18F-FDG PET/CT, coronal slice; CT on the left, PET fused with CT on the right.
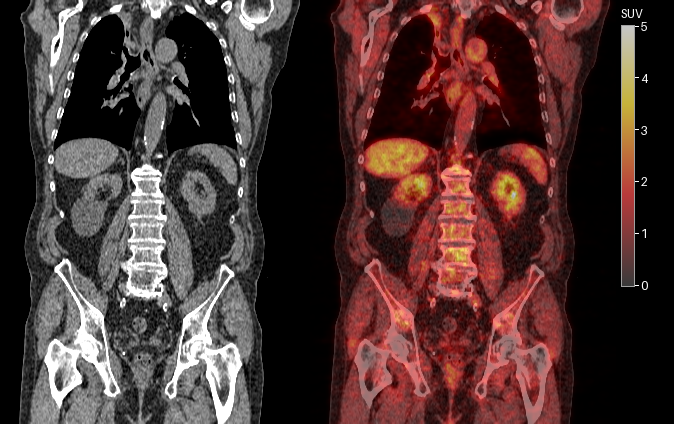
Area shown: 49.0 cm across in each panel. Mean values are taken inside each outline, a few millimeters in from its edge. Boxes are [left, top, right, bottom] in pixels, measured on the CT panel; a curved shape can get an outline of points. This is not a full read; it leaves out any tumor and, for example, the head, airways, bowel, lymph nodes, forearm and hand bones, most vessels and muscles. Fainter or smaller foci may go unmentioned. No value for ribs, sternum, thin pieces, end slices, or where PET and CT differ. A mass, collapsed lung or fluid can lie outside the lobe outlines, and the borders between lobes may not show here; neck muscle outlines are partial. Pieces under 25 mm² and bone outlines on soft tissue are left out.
The plane lies in the middle of the trunk.
Outlined structures:
Right adrenal: [117, 154, 124, 164]
Left kidney: [180, 169, 215, 217]; mean SUV 2.6
Right kidney: [71, 173, 121, 235]; mean SUV 1.2
Liver: [54, 139, 117, 177]; mean SUV 2.8
Lower lobe of the left lung: [166, 73, 235, 151]; mean SUV 0.4
Lower lobe of the right lung: [54, 69, 139, 147] and [128, 86, 132, 89]; mean SUV 0.4
Middle lobe of the right lung: [75, 69, 103, 76]
Upper lobe of the left lung: [166, 13, 224, 74]; mean SUV 0.4
Upper lobe of the right lung: [75, 15, 127, 72]; mean SUV 0.3
Spleen: [188, 143, 237, 185]; mean SUV 2.0
Aorta: [144, 92, 165, 153] and [155, 39, 176, 63]; mean SUV 1.7
Left iliac vein: [159, 291, 171, 305]; mean SUV 1.7
Pulmonary artery: [171, 62, 186, 80]
Left gluteus medius: [222, 280, 249, 337]; mean SUV 1.1
Right gluteus medius: [37, 276, 63, 346]; mean SUV 1.2
Left gluteus minimus: [208, 300, 223, 340]; mean SUV 0.9
Right gluteus minimus: [57, 287, 80, 339]; mean SUV 1.0
Left iliopsoas muscle: outline 166,201 172,204 188,242 191,276 188,292 191,293 202,281 208,280 215,272 218,274 214,290 188,312 182,310 182,300 173,286 170,275 167,254; mean SUV 1.3
Right iliopsoas muscle: outline 124,199 127,201 125,254 119,261 117,271 105,291 104,303 100,309 95,307 79,290 74,272 85,276 98,289 104,288 100,261 105,236 114,219 117,208; mean SUV 1.3
Left iliac bone, acetabulum and ischium: outline 220,265 227,266 233,272 233,275 225,283 209,310 205,329 210,342 193,347 193,354 197,356 197,361 193,365 189,365 187,369 182,370 178,375 176,393 174,397 169,399 164,390 166,383 172,378 177,367 183,319 189,311 196,308 215,290 219,280; mean SUV 1.3
Right iliac bone, acetabulum and ischium: outline 63,259 67,259 69,263 72,279 78,290 102,315 109,367 118,388 118,393 114,397 105,393 105,383 100,371 92,361 84,357 87,355 86,347 78,340 81,311 65,281 54,271 55,266; mean SUV 1.4
Sacrum: [128, 289, 158, 297]
Left clavicle: [205, 0, 216, 3]
Left femur: [190, 340, 240, 423]; mean SUV 0.9
Right femur: [45, 338, 92, 406]; mean SUV 0.9
Left humerus: [240, 0, 272, 23]; mean SUV 0.6
Left scapula: [239, 13, 254, 29] and [222, 0, 230, 12]; mean SUV 1.2
Right scapula: outline 78,0 82,0 81,8 69,16 63,24 60,50 56,63 51,68 51,43 59,29 59,11 60,9 74,8 and [49, 75, 52, 89]; mean SUV 0.9
Vertebrae (parts of 7 levels): [148, 2, 163, 16] and [136, 163, 160, 173] and [131, 176, 162, 196] and [128, 201, 165, 219] and [128, 223, 164, 241] and [126, 246, 164, 267] and [123, 266, 166, 290]; mean SUV 2.2
Right ribs: [110, 6, 120, 12] and [91, 17, 99, 23] and [81, 32, 86, 40] and [73, 54, 78, 61] and [67, 71, 73, 80] and [64, 88, 69, 97] and [57, 107, 63, 117] and [51, 129, 56, 140] and [49, 154, 52, 162] and [51, 182, 53, 190] and [60, 210, 63, 217]
Left ribs: [186, 6, 194, 14] and [206, 23, 215, 29] and [220, 39, 225, 48] and [224, 56, 229, 67] and [228, 75, 233, 83] and [229, 92, 234, 102] and [232, 111, 237, 121] and [236, 133, 240, 143] and [239, 158, 244, 166] and [238, 188, 241, 196] and [230, 216, 233, 222]
On PET there is increased uptake at [201, 191, 205, 198], in or next to the left kidney (peak above the display maximum of SUV 5).